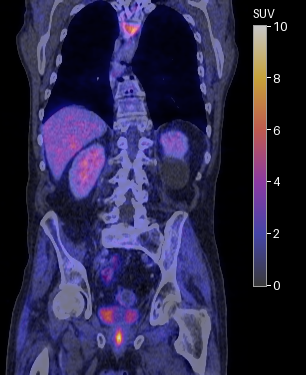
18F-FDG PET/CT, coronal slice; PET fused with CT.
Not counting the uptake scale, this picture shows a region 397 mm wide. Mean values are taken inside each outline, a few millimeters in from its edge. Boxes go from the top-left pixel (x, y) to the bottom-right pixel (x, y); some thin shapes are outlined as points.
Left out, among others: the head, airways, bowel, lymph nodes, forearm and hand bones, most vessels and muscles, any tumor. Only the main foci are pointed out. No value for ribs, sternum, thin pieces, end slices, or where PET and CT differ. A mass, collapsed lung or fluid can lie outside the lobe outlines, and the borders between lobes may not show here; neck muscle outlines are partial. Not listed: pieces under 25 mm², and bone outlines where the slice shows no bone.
The plane lies in the back part of the trunk.
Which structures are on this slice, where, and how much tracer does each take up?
On this slice:
Urinary bladder: (98, 306) to (137, 323); peak SUV 6.2 in this picture
Left kidney: (160, 131) to (188, 158); SUVmean about 2.8, similar to the liver
Right kidney: (68, 144) to (103, 200); SUVmean about 3.5, above the liver
Liver: (42, 107) to (105, 181); SUVmean about 3.0
Left lower lobe: (132, 21) to (205, 130); SUVmean about 0.5, well below the liver
Right lower lobe: (43, 32) to (118, 126); SUVmean about 0.6, well below the liver
Left upper lobe: (147, 6) to (194, 48); SUVmean about 0.5, well below the liver
Right upper lobe: (63, 2) to (118, 46); SUVmean about 0.4, well below the liver
Aorta: (113, 41) to (136, 76)
Right iliac vein: (93, 255) to (100, 269)
Left gluteus medius: (181, 225) to (209, 301); SUVmean about 1.6
Right gluteus medius: (32, 234) to (45, 288); SUVmean about 1.7
Left gluteus minimus: outline (179, 272) (182, 276) (182, 282) (190, 292) (194, 303) (190, 303) (181, 293) (178, 280); SUVmean about 2.0
Right gluteus minimus: (40, 242) to (56, 291); SUVmean about 1.3
Right iliopsoas: (61, 236) to (85, 260) and (50, 321) to (60, 333); SUVmean about 1.5
Left ilium and acetabulum: (150, 212) to (187, 325); SUVmean about 1.2
Left inferior pubic (ischiopubic) ramus and ischium: (134, 336) to (142, 348)
Right ilium and acetabulum: outline (47, 212) (55, 214) (60, 243) (85, 270) (89, 301) (91, 302) (91, 314) (88, 315) (88, 318) (85, 316) (85, 304) (83, 305) (75, 293) (60, 291) (61, 276) (57, 251) (40, 226) (40, 221); SUVmean about 1.3
Right inferior pubic (ischiopubic) ramus: (97, 332) to (105, 348)
Sacrum: (101, 225) to (163, 261); SUVmean about 1.5
Left femur: (164, 300) to (209, 374); SUVmean about 0.7
Right femur: (52, 291) to (83, 320) and (29, 347) to (47, 374); SUVmean about 0.6
Left scapula: outline (187, 0) (193, 0) (194, 2) (207, 0) (205, 10) (210, 31) (218, 41) (223, 56) (220, 76) (217, 72) (216, 56) (206, 17) (199, 6) (191, 5) (187, 3); SUVmean about 1.0
Right scapula: outline (54, 0) (63, 1) (60, 1) (53, 9) (44, 47) (44, 66) (42, 74) (40, 74) (37, 61) (37, 45) (40, 37) (48, 29); SUVmean about 0.8
Vertebrae (parts of 11 levels): outline (116, 2) (117, 4) (119, 2) (122, 4) (123, 2) (131, 13) (132, 6) (134, 11) (136, 7) (142, 6) (152, 6) (154, 8) (149, 12) (145, 12) (142, 6) (140, 10) (143, 16) (139, 23) (135, 24) (133, 33) (123, 36) (123, 28) (121, 29) (122, 26) (119, 25) (118, 17) (121, 11) (125, 10) (125, 7) (121, 5) (120, 8) (115, 10) (113, 6) and (135, 24) to (138, 31) and (125, 28) to (131, 33) and (126, 34) to (132, 36) and (115, 81) to (143, 96) and (117, 97) to (145, 115) and (117, 116) to (147, 132) and (118, 137) to (125, 147) and (138, 137) to (152, 149) and (109, 150) to (129, 179) and outline (138, 152) (141, 152) (148, 159) (154, 159) (155, 164) (142, 164) (136, 183) (134, 159) and outline (120, 169) (121, 181) (126, 182) (128, 180) (131, 182) (133, 180) (136, 186) (139, 183) (141, 172) (144, 172) (147, 185) (145, 183) (141, 184) (137, 200) (131, 186) (122, 194) (117, 181) (108, 183) (108, 180) (113, 178) and (101, 178) to (103, 181) and (103, 187) to (123, 205) and (132, 191) to (147, 211) and (100, 208) to (118, 222) and (134, 208) to (154, 222) and (111, 223) to (131, 228); SUVmean about 1.8 away from the focus
Right ribs: (112, 2) to (118, 8) and (70, 6) to (82, 14) and (60, 30) to (66, 40) and (56, 56) to (61, 65) and (50, 73) to (56, 83) and (45, 90) to (49, 98) and (38, 109) to (42, 119) and (114, 122) to (117, 128) and (38, 135) to (41, 145) and (40, 161) to (44, 170)
Left ribs: (147, 4) to (153, 10) and (183, 15) to (193, 25) and (194, 34) to (199, 42) and (197, 52) to (201, 63) and (197, 67) to (202, 76) and (200, 84) to (205, 95) and (205, 103) to (210, 113) and (147, 122) to (150, 128) and (206, 126) to (210, 138) and (205, 154) to (209, 162) and (195, 172) to (201, 179)
Increased uptake in or close to the urinary bladder lies at (101, 309) to (111, 321) and (126, 311) to (132, 320); brightest of these: peak SUV 6.2 in this picture. On PET there is increased uptake at (80, 159) to (88, 179) and (92, 152) to (96, 164), in or next to the right kidney (brightest of these: peak SUV 5.1 in this picture).
There is a focus of increased uptake at the edge of the spine (peak SUV 6.9 in this picture), at (123, 24) to (138, 33).
There is increased uptake at (115, 330) to (121, 344) (peak SUV 9.5 in this picture).